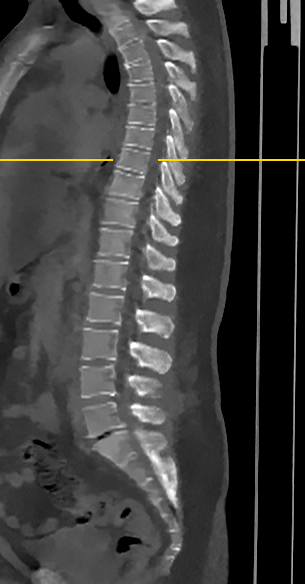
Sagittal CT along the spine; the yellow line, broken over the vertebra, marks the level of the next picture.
The line runs through the body of T9.
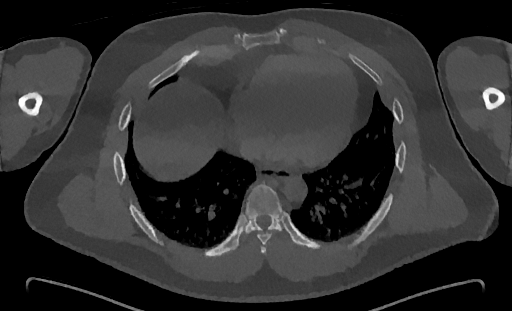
Transverse CT slice, bone window.
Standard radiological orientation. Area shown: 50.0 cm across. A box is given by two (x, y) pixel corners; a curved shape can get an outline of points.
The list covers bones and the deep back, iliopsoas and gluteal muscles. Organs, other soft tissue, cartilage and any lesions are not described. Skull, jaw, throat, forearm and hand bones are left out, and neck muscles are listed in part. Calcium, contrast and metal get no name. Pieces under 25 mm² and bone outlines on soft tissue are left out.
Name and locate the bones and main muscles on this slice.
Anatomy:
- Part of T8: (258, 234)-(271, 244)
- T9 vertebra: (242, 184)-(283, 238)
- Left 5th rib: (349, 54)-(380, 84)
- Left 6th rib: (392, 99)-(402, 122)
- Left 7th rib: (395, 140)-(405, 172)
- Left 8th rib: outline (389, 194) (393, 196) (384, 218) (364, 239) (352, 246) (354, 240) (365, 232) (368, 223)
- Left 9th rib: outline (283, 212) (288, 215) (293, 226) (301, 234) (323, 247) (313, 248) (295, 243) (281, 222) (280, 217)
- Right 5th rib: (149, 59)-(185, 87)
- Right 6th rib: (118, 100)-(131, 129)
- Right 7th rib: (114, 151)-(125, 184)
- Right 8th rib: outline (131, 203) (153, 228) (154, 236) (162, 244) (152, 239) (141, 229) (129, 209)
- Right 9th rib: outline (243, 213) (247, 221) (236, 246) (220, 255) (204, 255) (204, 251) (216, 247) (231, 235)
- Sternum: (242, 31)-(279, 49)
- Left humerus: (482, 86)-(506, 109)
- Right humerus: (17, 90)-(42, 115)
- Left deep back muscles: (269, 236)-(319, 273)
- Right deep back muscles: (200, 237)-(259, 275)